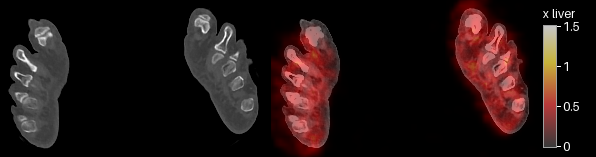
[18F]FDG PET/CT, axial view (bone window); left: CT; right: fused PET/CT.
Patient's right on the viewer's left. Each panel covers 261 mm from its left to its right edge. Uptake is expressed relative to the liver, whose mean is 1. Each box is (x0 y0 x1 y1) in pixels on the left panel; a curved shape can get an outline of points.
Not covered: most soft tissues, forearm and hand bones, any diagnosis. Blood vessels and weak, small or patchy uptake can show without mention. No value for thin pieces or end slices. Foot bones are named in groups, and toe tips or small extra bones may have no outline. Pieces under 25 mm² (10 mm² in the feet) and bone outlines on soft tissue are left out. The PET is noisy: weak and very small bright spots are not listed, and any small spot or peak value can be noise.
Ankle or foot level.
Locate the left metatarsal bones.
At (212 51 237 75) and (232 76 243 90) and (241 99 252 111).
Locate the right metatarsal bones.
At (21 93 37 108) and (21 117 35 131) and (26 79 37 87).
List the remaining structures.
Left toe bones: (195 13 209 35) and (215 26 232 52) and (232 51 238 59)
Right toe bones: (35 26 52 45) and (17 48 37 72) and (13 71 31 84) and (15 93 25 99)